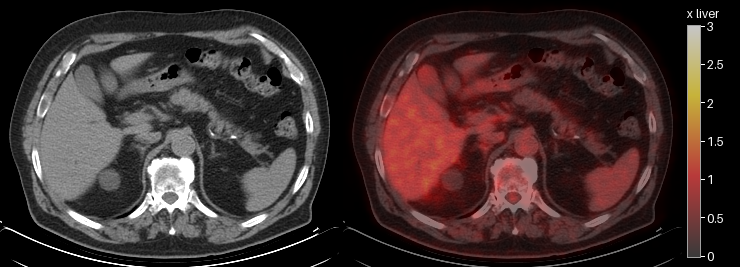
PET/CT with FDG, axial view; left: CT; right: fused PET/CT.
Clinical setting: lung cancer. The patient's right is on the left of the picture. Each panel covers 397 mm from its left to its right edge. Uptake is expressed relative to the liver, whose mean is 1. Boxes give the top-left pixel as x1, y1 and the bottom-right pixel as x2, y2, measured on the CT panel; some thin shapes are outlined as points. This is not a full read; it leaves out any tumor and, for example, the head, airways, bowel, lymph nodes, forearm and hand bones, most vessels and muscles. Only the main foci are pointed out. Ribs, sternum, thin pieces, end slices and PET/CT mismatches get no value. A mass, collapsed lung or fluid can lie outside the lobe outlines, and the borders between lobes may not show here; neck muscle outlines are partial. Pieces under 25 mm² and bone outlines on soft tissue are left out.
Abdominal level.
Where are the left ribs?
At x1=292 y1=74 x2=303 y2=83 and x1=306 y1=113 x2=312 y2=132 and x1=294 y1=167 x2=307 y2=191 and x1=189 y1=192 x2=217 y2=216 and x1=241 y1=214 x2=266 y2=226.
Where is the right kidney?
At x1=111 y1=173 x2=117 y2=188.
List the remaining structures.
Right deep back muscles: x1=110 y1=214 x2=166 y2=240; mean uptake 0.4 times the liver's
Right adrenal gland: x1=134 y1=144 x2=149 y2=156
Aorta: x1=171 y1=132 x2=195 y2=156; mean uptake 0.7 times the liver's
Left deep back muscles: x1=176 y1=212 x2=233 y2=240; mean uptake 0.3 times the liver's
Gallbladder: x1=74 y1=65 x2=100 y2=99; mean uptake 0.7 times the liver's
Right ribs: x1=37 y1=96 x2=47 y2=116 and x1=32 y1=150 x2=40 y2=178 and x1=129 y1=194 x2=151 y2=218 and x1=68 y1=211 x2=101 y2=228
Pancreas: outline 182,88 208,102 224,122 222,128 218,129 212,123 208,110 192,110 171,102 171,95 and x1=244 y1=135 x2=256 y2=149; mean uptake 0.4 times the liver's
Vertebrae (parts of two levels): x1=149 y1=159 x2=193 y2=214 and x1=170 y1=229 x2=173 y2=234; mean uptake 0.6 times the liver's
Spleen: x1=242 y1=148 x2=295 y2=211; mean uptake 0.7 times the liver's
Inferior vena cava: x1=136 y1=131 x2=160 y2=143
Portal and splenic vein: x1=124 y1=112 x2=150 y2=124 and x1=239 y1=141 x2=264 y2=153
Liver: x1=40 y1=74 x2=150 y2=199 and x1=110 y1=52 x2=151 y2=76 and x1=101 y1=72 x2=117 y2=92; here 1.0 times the whole liver's mean
Stomach: x1=129 y1=62 x2=193 y2=91; mean uptake 0.5 times the liver's
Left adrenal gland: x1=210 y1=143 x2=218 y2=157